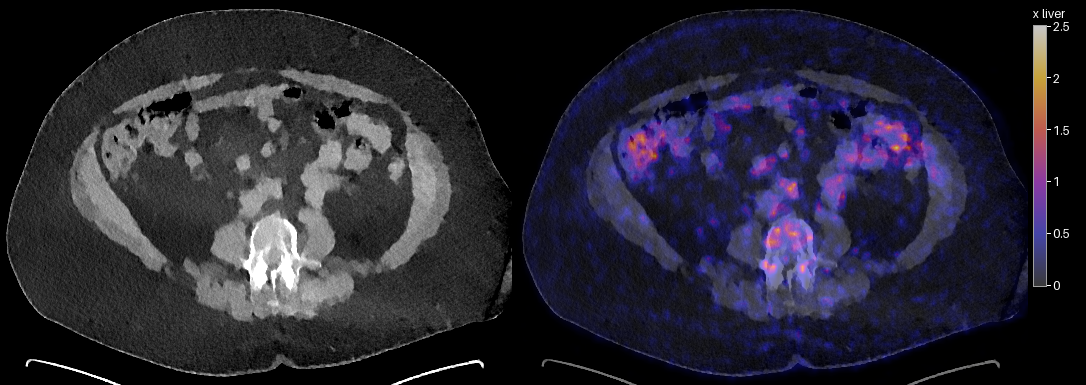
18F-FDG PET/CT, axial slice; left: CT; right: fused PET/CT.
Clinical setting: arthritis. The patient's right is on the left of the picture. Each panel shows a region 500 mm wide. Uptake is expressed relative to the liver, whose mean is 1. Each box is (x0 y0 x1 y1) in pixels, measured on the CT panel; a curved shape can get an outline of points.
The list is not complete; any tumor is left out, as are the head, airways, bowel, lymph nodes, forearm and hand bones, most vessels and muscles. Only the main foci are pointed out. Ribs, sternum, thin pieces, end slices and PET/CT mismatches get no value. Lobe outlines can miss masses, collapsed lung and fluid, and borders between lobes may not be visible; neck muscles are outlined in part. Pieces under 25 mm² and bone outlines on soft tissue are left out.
Abdominal level.
| Structure | Location | Uptake |
|---|---|---|
| inferior vena cava | (239 193 261 215) | mean uptake 0.5 times the liver's |
| left deep back muscles | (281 271 348 316) | mean uptake 0.2 times the liver's |
| right deep back muscles | (200 278 268 319) | mean uptake 0.2 times the liver's |
| left psoas | (301 209 333 257) | mean uptake 0.2 times the liver's |
| right psoas | (215 221 245 262) | mean uptake 0.2 times the liver's |
| vertebrae (parts of two levels) | (236 217 320 288) and (258 269 266 285) and (284 271 289 285) | mean uptake 0.8 times the liver's |